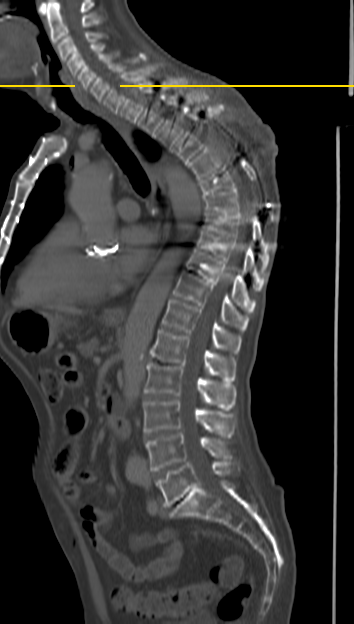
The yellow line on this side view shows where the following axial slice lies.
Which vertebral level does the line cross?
The line runs through the body of C6.
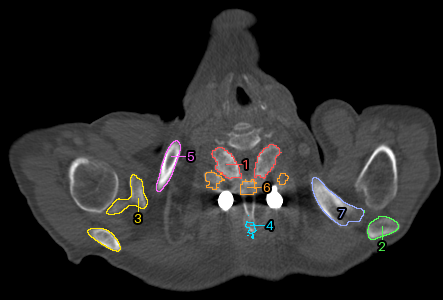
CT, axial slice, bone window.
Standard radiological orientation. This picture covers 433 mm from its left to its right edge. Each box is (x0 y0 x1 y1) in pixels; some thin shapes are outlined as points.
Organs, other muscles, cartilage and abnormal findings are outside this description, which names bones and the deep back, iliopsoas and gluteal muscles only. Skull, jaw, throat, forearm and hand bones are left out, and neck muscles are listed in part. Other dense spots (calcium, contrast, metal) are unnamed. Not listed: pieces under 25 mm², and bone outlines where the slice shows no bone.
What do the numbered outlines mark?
1: C7 vertebra
2: left scapula
3: right scapula
4: T2 vertebra
5: right clavicle
6: T1 vertebra
7: left clavicle
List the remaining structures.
Part of C5: (234 122 250 129)
C6 vertebra: (226 128 262 149) and (215 139 224 144)
Left humerus: (354 143 397 211)
Right humerus: (68 157 118 213)